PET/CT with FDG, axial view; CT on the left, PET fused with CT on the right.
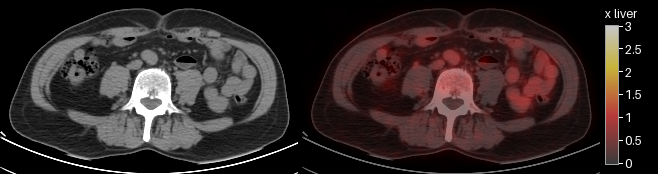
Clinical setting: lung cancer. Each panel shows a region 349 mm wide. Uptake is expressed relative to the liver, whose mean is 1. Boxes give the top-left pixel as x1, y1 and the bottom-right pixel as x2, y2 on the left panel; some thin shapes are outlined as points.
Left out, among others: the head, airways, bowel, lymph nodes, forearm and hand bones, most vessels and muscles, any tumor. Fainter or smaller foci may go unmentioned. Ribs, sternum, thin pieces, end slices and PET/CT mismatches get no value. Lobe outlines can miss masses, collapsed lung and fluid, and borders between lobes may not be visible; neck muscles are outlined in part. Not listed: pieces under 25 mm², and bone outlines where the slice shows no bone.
Abdominal level.
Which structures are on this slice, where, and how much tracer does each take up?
Structures:
Aorta: x1=142 y1=49 x2=156 y2=63
Inferior vena cava: x1=129 y1=60 x2=141 y2=68
Left deep back muscles: x1=153 y1=117 x2=198 y2=148; mean uptake 0.3 times the liver's
Right deep back muscles: x1=98 y1=115 x2=142 y2=146; mean uptake 0.3 times the liver's
Left psoas: x1=177 y1=70 x2=200 y2=104; mean uptake 0.2 times the liver's
Right psoas: x1=100 y1=66 x2=129 y2=97; mean uptake 0.3 times the liver's
Vertebra: outline 146,70 159,70 168,77 169,98 179,111 166,110 156,114 151,119 147,140 144,139 145,116 138,113 134,106 123,108 132,96 137,76; mean uptake 0.7 times the liver's